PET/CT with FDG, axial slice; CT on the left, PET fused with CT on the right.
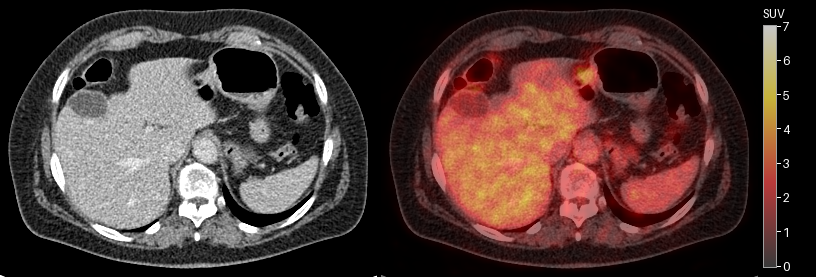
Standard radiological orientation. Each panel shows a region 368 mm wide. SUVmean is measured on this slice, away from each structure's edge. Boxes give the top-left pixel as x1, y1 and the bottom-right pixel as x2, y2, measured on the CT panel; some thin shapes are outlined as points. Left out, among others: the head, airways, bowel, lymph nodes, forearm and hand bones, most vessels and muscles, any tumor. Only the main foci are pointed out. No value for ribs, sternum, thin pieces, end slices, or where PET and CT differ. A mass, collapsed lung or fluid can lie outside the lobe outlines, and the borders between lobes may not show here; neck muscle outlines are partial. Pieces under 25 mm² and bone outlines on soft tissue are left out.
Lower chest and upper abdomen.
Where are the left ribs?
At x1=314 y1=73 x2=325 y2=101 and x1=325 y1=138 x2=331 y2=163 and x1=282 y1=196 x2=314 y2=226 and x1=217 y1=197 x2=223 y2=204 and x1=240 y1=224 x2=257 y2=232.
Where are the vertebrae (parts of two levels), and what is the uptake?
At x1=180 y1=164 x2=217 y2=209 and x1=180 y1=201 x2=194 y2=209 and x1=178 y1=209 x2=216 y2=226; mean SUV 2.5.
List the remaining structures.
Right paraspinal muscles: x1=151 y1=219 x2=191 y2=244; mean SUV 1.0
Gallbladder: x1=68 y1=90 x2=107 y2=117; mean SUV 2.0
Left paraspinal muscles: x1=202 y1=218 x2=242 y2=244; mean SUV 1.1
Lower lobe of the left lung: outline 223,187 240,209 252,215 279,215 304,203 281,220 257,226 246,223 232,212
Liver: x1=54 y1=58 x2=214 y2=228; mean SUV 3.2
Portal or splenic vein: x1=145 y1=125 x2=153 y2=131
IVC: x1=160 y1=141 x2=185 y2=161; mean SUV 2.5
Right ribs: x1=54 y1=70 x2=68 y2=98 and x1=51 y1=153 x2=62 y2=189 and x1=146 y1=222 x2=159 y2=232 and x1=91 y1=224 x2=130 y2=240
Stomach with its contents: x1=191 y1=45 x2=279 y2=109 and x1=249 y1=119 x2=268 y2=141 and x1=229 y1=145 x2=254 y2=171; mean SUV 0.6
Aorta: x1=192 y1=138 x2=216 y2=163; mean SUV 2.4
Spleen: x1=240 y1=156 x2=318 y2=214; mean SUV 2.4